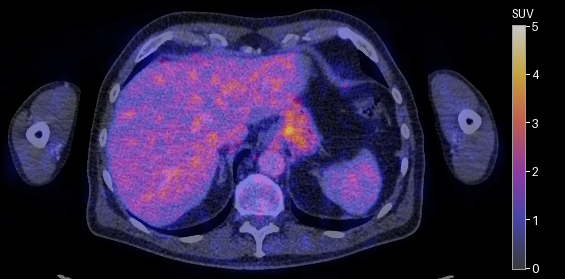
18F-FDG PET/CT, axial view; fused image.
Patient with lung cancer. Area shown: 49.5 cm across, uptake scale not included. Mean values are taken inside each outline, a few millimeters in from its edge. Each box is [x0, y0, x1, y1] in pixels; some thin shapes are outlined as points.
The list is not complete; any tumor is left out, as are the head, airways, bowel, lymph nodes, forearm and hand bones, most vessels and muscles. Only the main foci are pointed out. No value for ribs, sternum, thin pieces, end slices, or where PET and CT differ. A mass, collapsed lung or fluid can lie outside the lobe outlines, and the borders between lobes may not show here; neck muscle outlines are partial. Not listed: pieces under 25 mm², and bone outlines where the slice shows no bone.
Level of the lung bases and upper abdomen.
Outlined structures:
Right adrenal gland: [217, 156, 225, 184]
Liver: [106, 53, 308, 226]; SUVmean about 1.8
Left lower lobe: outline 292,207 317,219 365,221 340,230 311,226 303,223
Right lower lobe: outline 229,204 225,216 211,229 190,235 172,233 172,231 188,230 198,225 207,224 219,216 and [132, 57, 148, 73] and [235, 151, 247, 166]
Left upper lobe: [361, 53, 384, 82]
Spleen: [320, 151, 380, 213]; SUVmean about 1.4, below the liver
Stomach: [266, 102, 320, 155]; SUVmean about 2.4; within 1 cm of its outline or inside it: peak SUV 4.4 in this picture
Aorta: [258, 150, 283, 175]; SUVmean about 1.5, below the liver
Inferior vena cava: [217, 137, 233, 147]
Left deep back muscles: [264, 230, 328, 255]; SUVmean about 0.6
Right deep back muscles: [200, 231, 253, 255]; SUVmean about 0.5
Left humerus: [458, 109, 480, 133]; SUVmean about 0.6
Right humerus: [26, 122, 49, 147]; SUVmean about 0.6
Vertebra: [235, 174, 283, 215] and outline 246,224 255,230 269,225 277,227 274,232 266,233 263,236 260,244 263,255 255,255 257,242 254,236 250,232 241,232 240,228; SUVmean about 1.3
Right ribs: [137, 41, 156, 61] and [111, 83, 119, 99] and [100, 128, 105, 146] and [103, 170, 111, 189] and [131, 217, 148, 232] and [180, 236, 200, 241]
Left ribs: [355, 36, 376, 61] and [392, 88, 400, 102] and [401, 123, 408, 136] and [401, 157, 407, 175] and [378, 204, 391, 216] and [326, 231, 344, 236]